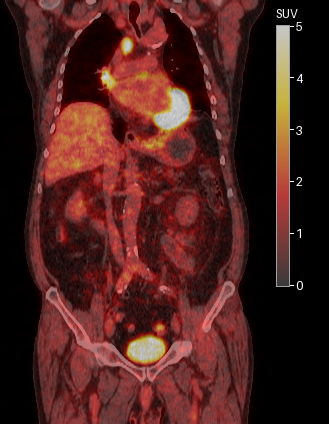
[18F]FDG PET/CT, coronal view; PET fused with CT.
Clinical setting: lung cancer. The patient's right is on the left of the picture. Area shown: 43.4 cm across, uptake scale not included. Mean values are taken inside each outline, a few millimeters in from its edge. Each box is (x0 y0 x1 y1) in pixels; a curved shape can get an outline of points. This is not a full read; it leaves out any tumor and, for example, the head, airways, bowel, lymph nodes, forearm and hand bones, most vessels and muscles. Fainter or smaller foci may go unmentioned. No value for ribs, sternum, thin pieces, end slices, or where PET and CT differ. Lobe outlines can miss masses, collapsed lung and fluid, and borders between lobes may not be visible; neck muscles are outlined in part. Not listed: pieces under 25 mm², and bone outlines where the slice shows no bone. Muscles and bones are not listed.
The plane lies in the middle of the trunk.
Left adrenal gland: (147 176 160 185). The urinary bladder is at (126 338 164 365), peak above SUV 5, the top of the scale. Left kidney: (175 193 198 226). Right kidney (63 188 86 222): SUVmean 1.7. Liver, (44 105 114 187), SUVmean 2.2. Right lower lobe at outline 89,92 106,94 109,101 108,106 105,108 90,100 75,100 63,106 61,110 62,103 and (112 120 125 142). Right middle lobe (62 79 107 102): SUVmean 0.4. Left upper lobe, (163 9 209 115), SUVmean 0.4. Right upper lobe, (63 15 120 82), SUVmean 0.3. The pancreas is at (164 171 181 181). Stomach, (139 126 195 166), SUVmean 1.2. The left thyroid lobe is at (137 0 147 23), SUVmean 1.2. The right thyroid lobe is at (121 2 127 12). Myocardium, (154 92 185 125), above SUV 5, the top of the scale. Left atrium, (115 77 169 115), SUVmean 2.0. The left ventricle is at (156 96 174 115), SUVmean 2.9. The aorta is at (122 182 142 264) and (143 28 166 44), SUVmean 1.5. The left common iliac artery is at (135 263 152 280), SUVmean 1.6. Left iliac artery: (159 285 171 294). Right iliac artery (114 265 135 292): SUVmean 1.9. Right external iliac artery at (105 317 111 327). Left external iliac vein, (171 315 178 333), SUVmean 1.4. Right iliac vein at (106 323 114 337). Inferior vena cava (102 143 124 264): SUVmean 1.7. Portal and splenic vein: (157 169 162 173). Pulmonary artery (110 56 156 78): SUVmean 1.7.
Focal uptake in the chest, near the midline, at (121 38 132 53): peak above SUV 5, the top of the scale. A focus of increased uptake lies in the chest, right of the midline, next to the right middle lobe, at (101 69 111 87); peak above SUV 5, the top of the scale.